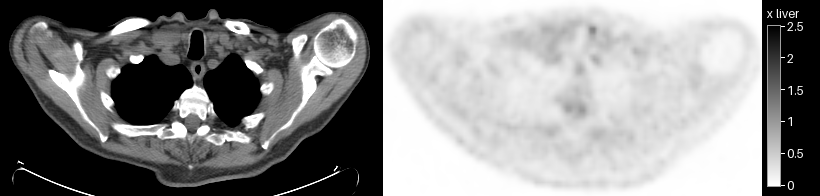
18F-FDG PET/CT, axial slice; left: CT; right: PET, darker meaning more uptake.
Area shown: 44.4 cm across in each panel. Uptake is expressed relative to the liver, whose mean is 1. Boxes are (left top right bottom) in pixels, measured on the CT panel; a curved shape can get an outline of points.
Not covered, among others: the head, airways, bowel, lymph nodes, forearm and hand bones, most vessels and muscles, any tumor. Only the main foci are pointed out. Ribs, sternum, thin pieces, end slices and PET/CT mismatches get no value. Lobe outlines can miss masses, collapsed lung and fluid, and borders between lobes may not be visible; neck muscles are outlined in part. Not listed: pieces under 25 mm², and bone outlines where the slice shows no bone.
The slice passes through the thoracic inlet.
On this slice:
Left upper lobe: (204 55 260 126); mean uptake 0.2 times the liver's
Right upper lobe: (112 56 191 124); mean uptake 0.2 times the liver's
Left thyroid lobe: (206 32 216 44)
Right thyroid lobe: (181 31 190 41)
Left deep back muscles: (194 139 222 160); mean uptake 0.4 times the liver's
Right deep back muscles: (153 139 186 160); mean uptake 0.4 times the liver's
Left clavicle: (227 22 249 33)
Right clavicle: (112 20 146 34)
Left humerus: (315 20 356 67); mean uptake 0.1 times the liver's
Left scapula: outline 314,55 331,72 314,77 315,90 288,127 277,132 264,147 263,144 290,119 300,104 300,65 and (293 35 306 58); mean uptake 0.4 times the liver's
Right scapula: outline 77,66 85,79 84,89 79,90 78,98 87,116 106,136 104,140 84,120 74,102 49,74 52,70 71,78 76,74 and (27 22 51 52) and (61 42 81 60); mean uptake 0.4 times the liver's
Vertebrae (parts of three levels): (182 87 208 101) and (179 102 206 119) and (158 123 185 138) and (198 126 207 132) and (199 131 206 134) and (207 134 223 145); mean uptake 0.8 times the liver's
Right ribs: (130 56 142 63) and (107 68 119 78) and (102 93 112 110) and (174 102 178 110) and (115 125 160 136)
Left ribs: (246 61 261 73) and (261 84 272 94) and (208 104 214 115) and (243 114 262 127) and (225 135 245 142)